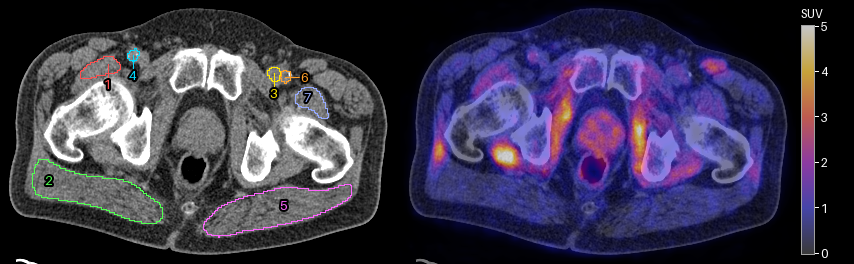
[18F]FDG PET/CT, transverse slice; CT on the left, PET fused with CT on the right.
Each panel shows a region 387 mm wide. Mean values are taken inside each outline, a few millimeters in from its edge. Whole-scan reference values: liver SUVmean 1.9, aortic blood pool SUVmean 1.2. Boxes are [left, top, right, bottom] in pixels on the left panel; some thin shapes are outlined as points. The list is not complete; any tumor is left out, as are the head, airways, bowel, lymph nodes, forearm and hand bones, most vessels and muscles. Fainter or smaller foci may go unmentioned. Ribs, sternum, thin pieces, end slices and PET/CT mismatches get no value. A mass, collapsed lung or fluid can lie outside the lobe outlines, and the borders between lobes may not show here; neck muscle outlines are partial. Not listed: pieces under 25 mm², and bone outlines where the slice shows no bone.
Pelvis.
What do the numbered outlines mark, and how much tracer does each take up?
1: right iliopsoas muscle, mean SUV 1.3
2: right gluteus maximus, mean SUV 0.7
3: left femoral vein
4: right femoral artery
5: left gluteus maximus, mean SUV 0.7
6: left femoral artery
7: left iliopsoas muscle, mean SUV 1.3
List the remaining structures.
Right femoral vein: [137, 51, 148, 63]
Left pubis: [207, 50, 244, 99]; mean SUV 1.0
Left ischium: [241, 132, 278, 182]; mean SUV 1.2
Right ischium: [112, 107, 151, 165]; mean SUV 1.0
Right pubis: [170, 49, 206, 91]; mean SUV 1.2
Coccyx or lowest sacrum: [184, 201, 194, 214]
Left femur: [282, 110, 353, 182]; mean SUV 0.6
Right femur: [44, 80, 133, 161]; mean SUV 0.6
There is also increased uptake at [96, 149, 114, 163] and [235, 124, 242, 144] (brightest of these: peak above the display maximum of SUV 5), outside the named organs. Uptake is also increased at [162, 110, 169, 119] (SUV up to 4.5 here).